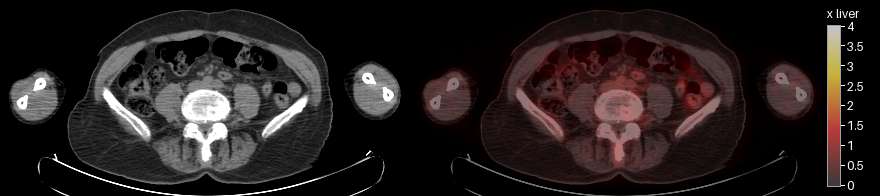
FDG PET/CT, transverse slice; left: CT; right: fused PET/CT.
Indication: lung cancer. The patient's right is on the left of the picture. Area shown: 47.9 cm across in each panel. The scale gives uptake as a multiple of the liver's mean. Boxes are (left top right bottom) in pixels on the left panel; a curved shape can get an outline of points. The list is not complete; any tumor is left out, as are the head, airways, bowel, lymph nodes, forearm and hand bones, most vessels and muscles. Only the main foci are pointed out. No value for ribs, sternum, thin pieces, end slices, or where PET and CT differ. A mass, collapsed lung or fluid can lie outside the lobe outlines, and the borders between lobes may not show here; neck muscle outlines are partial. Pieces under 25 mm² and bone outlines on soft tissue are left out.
Lower abdomen, at the iliac crests.
[{"structure": "left common iliac artery", "location": "(213 79 222 88)"}, {"structure": "right common iliac artery", "location": "(203 76 212 84)"}, {"structure": "left common iliac vein", "location": "(203 84 210 87)"}, {"structure": "right common iliac vein", "location": "(190 83 198 89)"}, {"structure": "left deep back muscles", "location": "(213 138 253 169)", "uptake": "mean uptake 0.3 times the liver's"}, {"structure": "right deep back muscles", "location": "(154 137 199 170)", "uptake": "mean uptake 0.3 times the liver's"}, {"structure": "right gluteus medius", "location": "(116 118 133 133)"}, {"structure": "left psoas", "location": "(234 85 257 118)", "uptake": "mean uptake 0.2 times the liver's"}, {"structure": "right psoas", "location": "(155 85 181 120)", "uptake": "mean uptake 0.3 times the liver's"}, {"structure": "left ilium", "location": "outline 302,98 305,99 305,103 300,111 271,133 265,136 262,134 273,119"}, {"structure": "right ilium", "location": "outline 107,92 141,121 148,133 141,135 112,108 103,95"}, {"structure": "vertebrae (parts of two levels)", "location": "(182 90 228 121) and (214 123 226 137) and (184 124 195 136) and (188 127 201 140) and outline 214,129 217,129 221,136 213,139 208,144 210,155 204,160 202,158 204,141"}]